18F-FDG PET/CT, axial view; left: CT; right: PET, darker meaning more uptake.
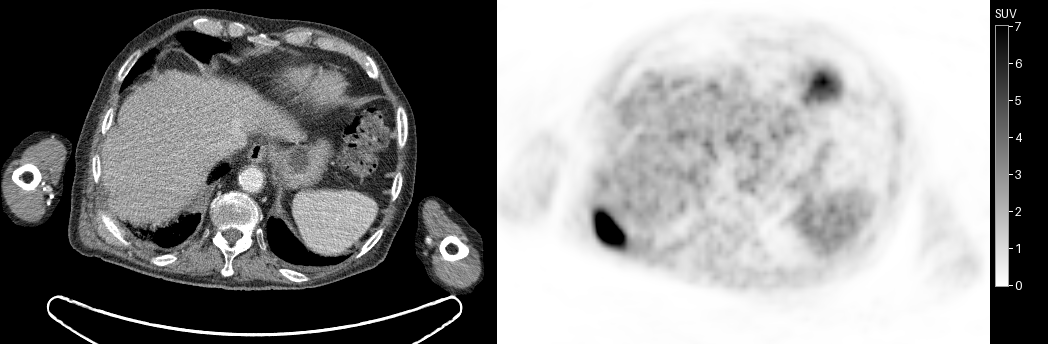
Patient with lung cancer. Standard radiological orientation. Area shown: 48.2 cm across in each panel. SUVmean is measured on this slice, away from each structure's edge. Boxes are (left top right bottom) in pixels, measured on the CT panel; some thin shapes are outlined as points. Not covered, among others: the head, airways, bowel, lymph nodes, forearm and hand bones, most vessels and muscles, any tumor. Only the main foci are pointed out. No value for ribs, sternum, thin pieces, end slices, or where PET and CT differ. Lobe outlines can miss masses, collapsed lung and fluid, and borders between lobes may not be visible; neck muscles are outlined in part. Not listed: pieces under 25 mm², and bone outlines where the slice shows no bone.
Level of the lung bases and upper abdomen.
| Structure | Location | Uptake |
|---|---|---|
| liver | (103 70 305 224) | SUVmean 2.1 |
| left lower lobe | outline 271,217 274,222 279,220 304,251 326,259 344,259 318,266 282,258 269,244 268,220 | SUVmean 0.5 |
| right lower lobe | outline 151,51 153,51 153,55 148,67 138,72 128,84 123,85 124,79 131,72 135,63 | - |
| right middle lobe | (180 31 227 59) | - |
| spleen | (292 190 377 255) | SUVmean 2.5 |
| stomach | (271 140 331 187) | SUVmean 1.4 |
| myocardium | (314 73 344 99) | peak above SUV 7, the top of the scale |
| right ventricle | (288 66 313 85) | - |
| aorta | (238 167 263 192) | SUVmean 2.3 |
| inferior vena cava | (214 139 245 158) | SUVmean 1.8 |
| left deep back muscles | (235 253 277 278) | SUVmean 1.0 |
| right deep back muscles | (178 247 222 270) | SUVmean 1.2 |
| left humerus | (440 236 468 261) | SUVmean 0.4 |
| right humerus | (12 164 40 190) | SUVmean 0.5 |
| vertebrae (parts of two levels) | (220 193 257 244) and (215 231 225 242) and outline 214,239 225,243 225,246 229,248 250,243 247,249 241,250 231,260 233,273 230,275 224,275 221,272 226,264 226,257 215,244 | - |
| right ribs | (119 53 139 79) and (103 110 112 131) and (94 157 100 179) and (105 218 122 239) and (154 255 175 264) | - |
| left ribs | (367 59 376 77) and (397 109 407 146) and (392 174 400 197) and (256 229 264 247) and (358 231 381 255) and (280 269 305 280) | - |
There is also increased uptake at (96 208 129 248) (peak above SUV 7, the top of the scale).